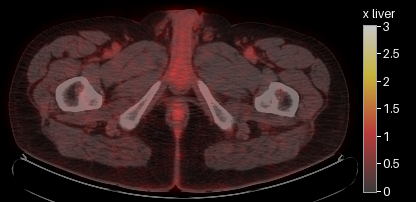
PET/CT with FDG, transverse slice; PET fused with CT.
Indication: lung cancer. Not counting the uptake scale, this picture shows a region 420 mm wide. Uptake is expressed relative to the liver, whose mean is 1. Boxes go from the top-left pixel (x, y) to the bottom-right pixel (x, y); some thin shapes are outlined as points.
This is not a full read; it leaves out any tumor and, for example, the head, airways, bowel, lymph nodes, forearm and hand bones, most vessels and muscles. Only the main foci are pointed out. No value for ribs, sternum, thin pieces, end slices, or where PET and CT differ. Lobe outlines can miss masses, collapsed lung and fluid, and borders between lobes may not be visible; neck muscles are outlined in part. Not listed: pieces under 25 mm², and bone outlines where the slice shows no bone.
Pelvis.
Outlined structures:
- Left gluteus maximus: (206, 127) to (308, 168); about 0.2 x liver
- Right gluteus maximus: (45, 122) to (148, 164); about 0.2 x liver
- Left iliopsoas muscle: (261, 69) to (274, 83)
- Right iliopsoas muscle: (84, 63) to (98, 81)
- Left ischiopubic ramus and ischium: outline (198, 80) (232, 117) (233, 121) (228, 129) (221, 128) (215, 122) (197, 85); about 0.2 x liver
- Right ischiopubic ramus and ischium: outline (158, 81) (160, 83) (137, 123) (130, 129) (123, 128) (119, 123) (120, 116); about 0.2 x liver
- Left femur: (255, 82) to (298, 116); about 0.2 x liver
- Right femur: (55, 76) to (101, 111); about 0.3 x liver